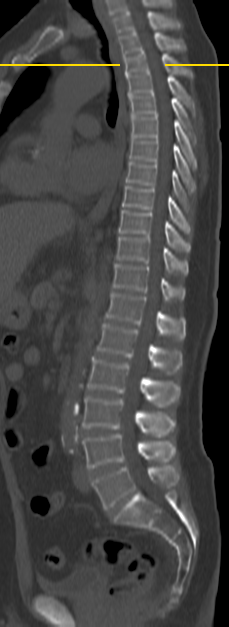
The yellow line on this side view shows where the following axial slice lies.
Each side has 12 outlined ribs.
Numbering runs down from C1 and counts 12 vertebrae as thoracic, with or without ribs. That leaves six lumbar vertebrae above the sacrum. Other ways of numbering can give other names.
The slice is at T3.
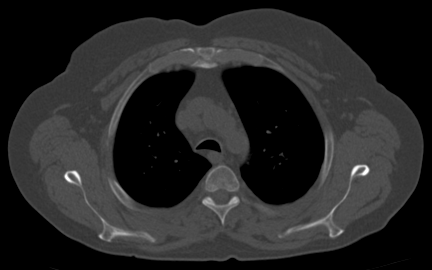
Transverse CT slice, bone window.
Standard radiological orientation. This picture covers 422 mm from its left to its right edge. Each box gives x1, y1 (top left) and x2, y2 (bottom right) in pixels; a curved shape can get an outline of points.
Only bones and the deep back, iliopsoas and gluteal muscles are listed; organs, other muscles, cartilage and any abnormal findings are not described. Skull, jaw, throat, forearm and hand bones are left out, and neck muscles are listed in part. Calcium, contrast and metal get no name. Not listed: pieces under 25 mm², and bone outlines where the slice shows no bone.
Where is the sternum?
At x1=191 y1=48 x2=220 y2=68.
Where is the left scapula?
Outline 357,164 364,164 369,170 351,181 345,198 333,212 333,221 342,229 340,234 331,236 324,224 317,224 278,237 290,227 324,216 344,196 350,172.
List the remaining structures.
Left paraspinal muscles: x1=228 y1=208 x2=256 y2=230
Right rib 2: outline 145,71 151,74 128,95 116,121 115,131 108,137 109,124 120,100 129,86
Right rib 3: x1=109 y1=180 x2=133 y2=208
Left rib 2: x1=266 y1=60 x2=282 y2=71
Left rib 3: x1=319 y1=132 x2=332 y2=187
Right paraspinal muscles: x1=183 y1=209 x2=216 y2=231
Right scapula: outline 69,170 78,172 86,199 106,221 130,231 145,231 153,239 135,235 116,235 110,240 100,238 102,222 86,202 82,190 65,179 64,174
T3: x1=205 y1=166 x2=238 y2=191 and outline 205,198 216,204 225,204 230,200 238,200 238,203 227,211 222,222 219,215 202,202